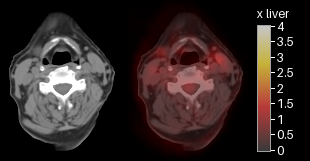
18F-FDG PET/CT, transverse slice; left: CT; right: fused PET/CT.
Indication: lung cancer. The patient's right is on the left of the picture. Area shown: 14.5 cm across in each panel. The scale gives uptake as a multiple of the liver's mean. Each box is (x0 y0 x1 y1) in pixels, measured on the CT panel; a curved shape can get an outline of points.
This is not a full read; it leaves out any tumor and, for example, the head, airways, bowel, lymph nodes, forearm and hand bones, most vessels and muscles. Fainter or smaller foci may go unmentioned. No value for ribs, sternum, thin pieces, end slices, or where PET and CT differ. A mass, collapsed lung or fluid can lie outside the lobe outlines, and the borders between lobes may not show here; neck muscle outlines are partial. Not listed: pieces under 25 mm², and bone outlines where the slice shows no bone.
The slice passes through the middle of the neck.
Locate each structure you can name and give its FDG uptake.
Structures:
Cervical vertebrae (parts of two levels): (55 67 67 73) and (40 71 85 99)